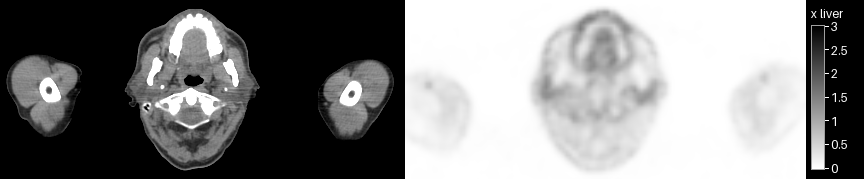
FDG PET/CT, axial slice; left: CT; right: PET, darker meaning more uptake.
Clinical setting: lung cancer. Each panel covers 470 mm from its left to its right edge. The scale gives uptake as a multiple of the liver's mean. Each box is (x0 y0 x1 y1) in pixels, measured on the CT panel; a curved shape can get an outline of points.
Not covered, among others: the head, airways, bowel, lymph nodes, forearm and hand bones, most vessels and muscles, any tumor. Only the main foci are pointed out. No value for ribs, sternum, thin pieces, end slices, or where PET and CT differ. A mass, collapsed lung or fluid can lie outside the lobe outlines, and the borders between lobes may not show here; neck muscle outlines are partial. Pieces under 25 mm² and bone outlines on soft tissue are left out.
Level of the upper cervical spine.
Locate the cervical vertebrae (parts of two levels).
Outline 188,89 212,96 223,105 208,114 203,110 199,98 188,93 181,98 175,113 169,110 166,102 162,104 163,108 156,106 157,102 and (186 95 195 104) and (182 124 196 127).
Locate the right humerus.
At (40 78 59 102).
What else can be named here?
Left humerus: (340 81 361 105)
Focal uptake at the level of the upper neck, over 4 cm in front of the spine, at (173 17 188 30): peak uptake 1.5 times the liver's mean. Focal uptake at the level of the upper neck, over 4 cm in front of the spine, near the midline, at (192 34 204 41): peak uptake 1.5 times the liver's mean.